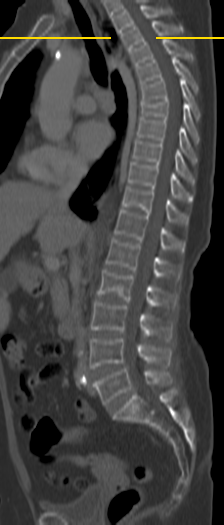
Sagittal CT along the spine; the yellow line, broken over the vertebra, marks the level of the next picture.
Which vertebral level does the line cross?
The line crosses the T3 vertebral body.
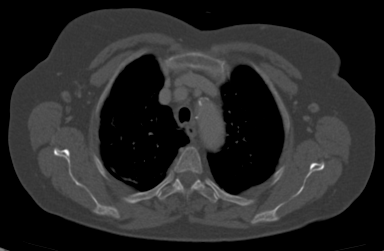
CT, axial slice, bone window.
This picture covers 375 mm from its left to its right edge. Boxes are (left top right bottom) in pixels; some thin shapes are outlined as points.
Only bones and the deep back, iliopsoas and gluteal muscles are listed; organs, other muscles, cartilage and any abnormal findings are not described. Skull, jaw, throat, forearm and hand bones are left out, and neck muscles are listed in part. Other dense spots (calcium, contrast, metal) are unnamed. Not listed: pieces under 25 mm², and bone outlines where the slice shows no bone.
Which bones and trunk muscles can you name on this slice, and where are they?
The T3 vertebra is at (175 149 202 172). Part of T4: (191 179 217 201) and (158 179 182 198). Left 2nd rib: outline 252,64 257,65 272,77 279,100 284,105 288,116 287,132 274,93 269,88 268,82. Left 3rd rib at (271 167 282 184). Left 4th rib at outline 204,178 207,178 224,193 253,201 247,205 240,205 235,201 226,200 218,196 203,181. The right 2nd rib is at (95 52 142 114). Right 3rd rib at (95 158 106 178). Right 4th rib at outline 172,170 174,172 173,179 163,186 157,194 134,202 129,202 124,198 154,189. The sternum is at (168 51 223 71). The left scapula is at outline 314,162 323,163 323,168 314,171 306,179 302,190 277,209 275,219 253,222 256,215 271,210 296,193. Right scapula at outline 54,149 68,150 73,177 100,204 113,207 117,211 117,216 99,214 95,211 94,201 72,180 66,160 56,156. The left deep back muscles are at (191 196 214 214). Right deep back muscles at (155 195 182 214).